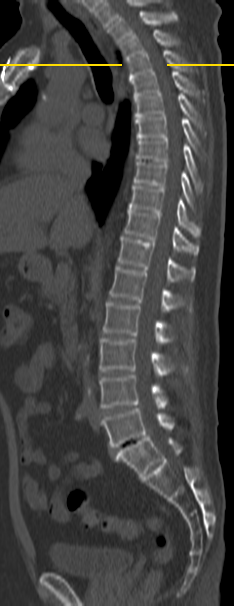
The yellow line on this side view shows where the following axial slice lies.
The slice is at T4.
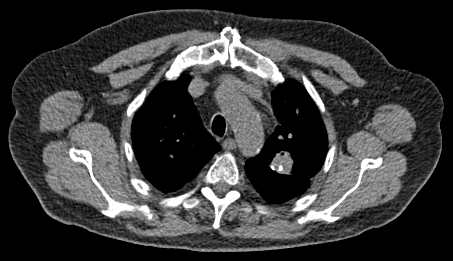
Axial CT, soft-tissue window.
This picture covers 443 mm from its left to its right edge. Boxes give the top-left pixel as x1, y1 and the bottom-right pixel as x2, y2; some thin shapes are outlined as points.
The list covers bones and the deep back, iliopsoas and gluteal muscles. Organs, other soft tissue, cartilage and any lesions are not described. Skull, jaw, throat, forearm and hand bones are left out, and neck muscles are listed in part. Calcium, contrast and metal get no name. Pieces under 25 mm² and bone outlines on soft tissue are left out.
T4 vertebra: x1=207 y1=154 x2=238 y2=184 and outline 202,191 214,194 219,199 238,193 238,198 231,201 220,214 218,227 213,226 216,219 215,205. The part of T5 is at x1=184 y1=199 x2=197 y2=207 and x1=202 y1=188 x2=212 y2=193. Left 2nd rib: x1=304 y1=77 x2=323 y2=110. Left 3rd rib: x1=324 y1=148 x2=334 y2=172. The left 4th rib is at x1=293 y1=194 x2=315 y2=210. Right 1st rib at x1=165 y1=51 x2=187 y2=78. Right 2nd rib at x1=128 y1=91 x2=144 y2=115. Right 3rd rib at x1=125 y1=143 x2=132 y2=161. Right 4th rib at x1=131 y1=179 x2=149 y2=195. Right 5th rib at x1=167 y1=191 x2=193 y2=205. Sternum: x1=200 y1=36 x2=264 y2=72. Left scapula: outline 366,158 380,158 381,163 362,173 357,187 333,210 335,219 299,221 309,211 321,211 333,205 351,189 358,180 361,163. The right scapula is at outline 72,148 90,153 92,174 110,197 131,206 146,205 149,215 136,208 114,216 105,214 103,210 107,201 88,168 71,158. Left deep back muscles: x1=225 y1=203 x2=257 y2=226. Right deep back muscles at x1=182 y1=200 x2=214 y2=224.